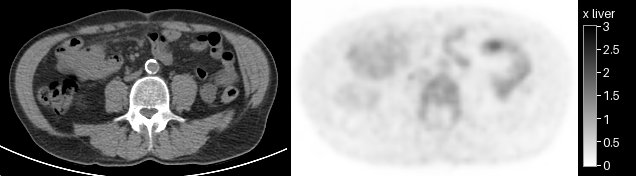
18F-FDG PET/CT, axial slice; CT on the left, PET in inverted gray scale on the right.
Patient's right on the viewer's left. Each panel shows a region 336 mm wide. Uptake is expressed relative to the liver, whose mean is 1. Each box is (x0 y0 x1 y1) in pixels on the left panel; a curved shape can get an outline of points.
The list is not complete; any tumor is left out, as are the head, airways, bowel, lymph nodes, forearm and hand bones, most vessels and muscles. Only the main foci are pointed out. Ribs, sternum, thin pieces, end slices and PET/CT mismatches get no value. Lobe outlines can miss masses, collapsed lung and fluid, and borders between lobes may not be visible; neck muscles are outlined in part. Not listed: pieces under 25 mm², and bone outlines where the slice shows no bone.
The slice passes through the abdomen.
On this slice:
- Aorta: (145 60 158 73)
- IVC: (125 71 140 79)
- Left paraspinal muscles: (155 124 204 157); about 0.3 x liver
- Right paraspinal muscles: (92 126 146 157); about 0.3 x liver
- Left psoas muscle: (171 76 194 110); about 0.3 x liver
- Right psoas muscle: (105 80 127 111); about 0.4 x liver
- Vertebra: (115 77 183 136); about 1.0 x liver